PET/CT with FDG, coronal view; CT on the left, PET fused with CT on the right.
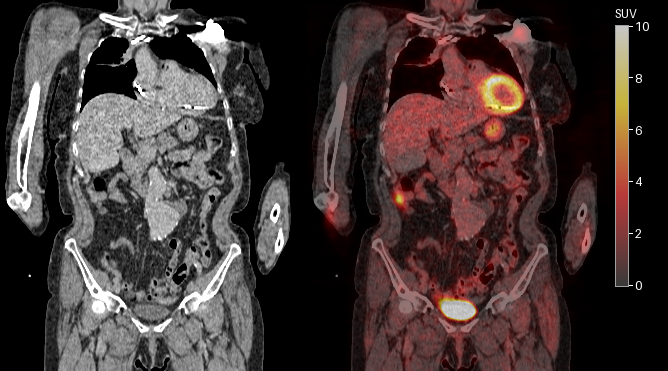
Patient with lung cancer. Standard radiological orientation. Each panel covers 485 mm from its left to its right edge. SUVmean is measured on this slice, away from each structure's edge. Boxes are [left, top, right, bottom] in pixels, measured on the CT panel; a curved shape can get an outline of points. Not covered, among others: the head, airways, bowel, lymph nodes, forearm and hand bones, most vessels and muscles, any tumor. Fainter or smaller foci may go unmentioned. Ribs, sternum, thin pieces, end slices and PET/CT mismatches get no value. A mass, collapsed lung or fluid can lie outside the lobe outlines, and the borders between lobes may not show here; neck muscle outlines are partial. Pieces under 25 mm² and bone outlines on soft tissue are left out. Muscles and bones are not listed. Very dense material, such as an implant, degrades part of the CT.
The plane lies in the front part of the trunk.
Urinary bladder, [134, 304, 167, 319], peak over SUV 10, where the scale ends. Gallbladder, [95, 154, 118, 171], SUVmean about 0.8. Liver, [77, 94, 179, 171], SUVmean about 2.2. The right lower lobe is at [81, 94, 93, 108]. Right middle lobe [82, 71, 135, 98]: SUVmean about 0.4. Left upper lobe, outline 177,34 186,36 201,52 205,63 210,69 215,85 198,70 183,65 170,57 162,59 154,53 150,46 152,39 155,37 170,39, SUVmean about 0.6. Right upper lobe, [86, 37, 136, 74], SUVmean about 0.7. Pancreas [123, 150, 151, 179] and [148, 133, 177, 149]: SUVmean about 1.6. Stomach, [176, 120, 198, 140], SUVmean about 4.2. Myocardium, [179, 75, 217, 110], SUVmean about 7.3. Right atrium, [133, 75, 154, 104], SUVmean about 1.9. The left ventricle is at [190, 81, 212, 104], SUVmean about 4.1. The right ventricle is at [152, 64, 192, 111], SUVmean about 2.7. Aorta, [146, 167, 178, 235] and [135, 49, 155, 81], SUVmean about 1.6. Left iliac artery: [194, 264, 203, 273]. The right external iliac artery is at [113, 277, 118, 282]. Left external iliac or femoral vein: [187, 281, 193, 291]. Right external iliac or femoral vein at [113, 281, 120, 293]. Portal and splenic vein: [140, 144, 155, 156] and [159, 146, 165, 153] and [126, 124, 131, 128]. Pulmonary artery at [165, 62, 172, 63].
On PET there is increased uptake at [130, 296, 168, 319], in or next to the urinary bladder (peak over SUV 10, where the scale ends).
There is increased uptake outside the named organs at [87, 193, 96, 205] (peak SUV 8.0 in this picture).